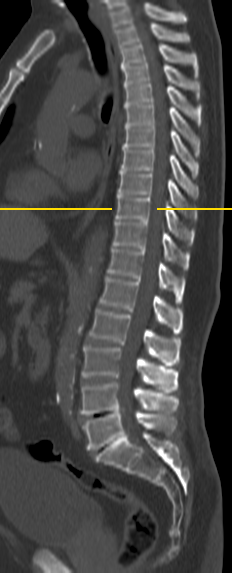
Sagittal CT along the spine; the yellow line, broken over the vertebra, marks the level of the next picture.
The line runs through the body of T10.
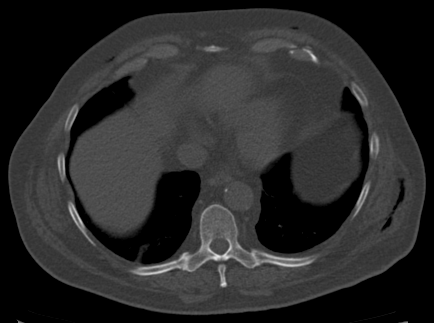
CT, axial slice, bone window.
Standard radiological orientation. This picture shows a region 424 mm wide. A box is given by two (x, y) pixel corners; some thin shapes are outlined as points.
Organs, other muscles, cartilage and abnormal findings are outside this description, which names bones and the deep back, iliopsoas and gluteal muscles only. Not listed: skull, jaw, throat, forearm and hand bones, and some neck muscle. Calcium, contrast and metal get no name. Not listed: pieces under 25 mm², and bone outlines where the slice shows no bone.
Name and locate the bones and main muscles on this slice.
| Structure | Location |
|---|---|
| part of T9 | (218, 264)-(225, 286) |
| T10 | (185, 204)-(256, 271) |
| left rib 7 | (352, 84)-(367, 106) |
| left rib 8 | (371, 133)-(377, 158) |
| left rib 9 | (351, 182)-(368, 220) |
| left rib 10 | (251, 248)-(314, 266) |
| right rib 7 | (64, 105)-(77, 131) |
| right rib 8 | (58, 153)-(65, 181) |
| right rib 9 | (69, 202)-(94, 245) |
| right rib 10 | outline (184, 253) (188, 254) (180, 268) (172, 268) (156, 274) (137, 274) (132, 271) (140, 267) (160, 266) (177, 259) |
| sternum | (207, 46)-(217, 50) |
| left paraspinal muscles | (228, 264)-(277, 288) |
| right paraspinal muscles | (163, 266)-(216, 292) |